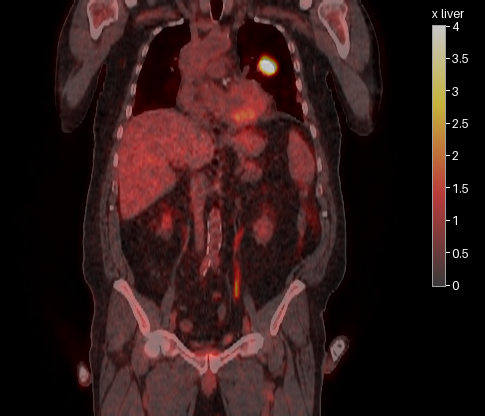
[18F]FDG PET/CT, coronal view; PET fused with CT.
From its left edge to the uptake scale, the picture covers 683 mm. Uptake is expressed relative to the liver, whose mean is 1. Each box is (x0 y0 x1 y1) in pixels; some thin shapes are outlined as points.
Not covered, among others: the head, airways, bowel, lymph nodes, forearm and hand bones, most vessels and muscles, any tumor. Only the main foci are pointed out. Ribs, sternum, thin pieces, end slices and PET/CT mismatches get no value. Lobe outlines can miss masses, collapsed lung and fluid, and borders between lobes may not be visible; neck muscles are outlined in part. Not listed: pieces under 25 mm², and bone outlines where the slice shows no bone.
The plane lies in the middle of the trunk.
The urinary bladder is at (198 347 217 356). Left kidney at (253 210 272 243). Right kidney at (157 216 171 240). Liver (118 109 212 218): mean uptake on this slice 1.0 times the whole liver's mean. The right middle lobe is at (135 78 177 112), mean uptake 0.3 times the liver's. The left upper lobe is at (238 22 300 118) and (252 63 254 74), mean uptake 0.3 times the liver's. The right upper lobe is at (140 25 189 80), mean uptake 0.2 times the liver's. Pancreas, (241 163 262 180), mean uptake 0.7 times the liver's. Spleen, (287 131 314 184), mean uptake 0.8 times the liver's. Stomach (224 131 265 159): mean uptake 1.0 times the liver's. Left thyroid lobe: (224 0 232 15). The right thyroid lobe is at (200 0 208 12). The myocardium is at outline 236,81 253,81 254,84 259,84 268,100 264,115 261,116 259,121 253,121 252,124 244,124 243,127 231,127 230,124 225,124 222,119 229,119 230,122 240,122 241,119 248,119 249,116 254,115 260,105 260,97 253,90 248,90 247,87 230,93 229,88, mean uptake 1.0 times the liver's. The left atrium is at (203 91 226 115), mean uptake 0.8 times the liver's. Right atrium (179 88 203 115): mean uptake 0.7 times the liver's. Left ventricle, (221 88 259 121), mean uptake 1.1 times the liver's. Aorta, (191 34 230 71) and (206 206 221 259), mean uptake 0.7 times the liver's. The left common iliac artery is at (212 256 218 268). The left iliac artery is at (243 316 248 324). Right common iliac artery: (200 256 210 277). Right iliac artery: (170 313 175 321). Left external iliac or femoral vein at (242 325 248 334). The right iliac or femoral vein is at (169 319 174 331). The inferior vena cava is at (190 160 204 252) and (192 116 204 133). The portal and splenic vein is at (235 166 241 174) and (178 163 182 165). The pulmonary artery is at (206 59 226 77), mean uptake 0.7 times the liver's. The left gluteus medius is at (295 297 306 331), mean uptake 0.3 times the liver's. Right gluteus medius (106 300 120 337): mean uptake 0.3 times the liver's. Left gluteus minimus (283 300 297 337): mean uptake 0.2 times the liver's. Right gluteus minimus, (119 294 133 331), mean uptake 0.4 times the liver's. Left iliopsoas outline 284,288 286,290 283,302 280,303 280,306 271,316 268,325 269,340 272,346 280,344 283,350 282,365 278,371 271,371 268,362 270,347 266,343 264,335 260,334 259,331 252,331 250,327 246,297 249,297 255,310 261,310 265,303 269,303 277,294 281,294: mean uptake 0.3 times the liver's. The right iliopsoas is at (135 294 172 331) and (132 353 147 374), mean uptake 0.4 times the liver's. Left hip bone, outline 255,332 262,338 259,349 256,352 248,352 247,356 241,356 241,353 237,352 232,359 228,359 223,365 219,365 217,371 212,371 210,357 218,357 219,353 224,353 237,341 246,338 247,335 254,335, mean uptake 0.6 times the liver's. Left ilium, outline 293,282 301,282 304,287 299,293 295,293 291,297 283,313 283,318 279,322 276,334 271,334 270,325 273,316 281,306, mean uptake 0.7 times the liver's. The right ilium, acetabulum and pubic bone are at outline 120,278 123,278 123,281 126,282 132,296 148,319 149,331 168,332 169,335 174,335 186,350 194,353 195,357 206,357 206,371 202,371 201,374 199,368 196,368 183,356 179,356 178,352 175,353 175,356 165,356 165,353 162,352 161,347 158,346 155,340 152,340 151,337 145,337 143,332 140,331 136,316 132,312 131,303 123,293 120,293 114,287 114,282 119,282, mean uptake 0.8 times the liver's. Right femur: (144 341 160 359). Left humerus, (318 0 348 58), mean uptake 0.6 times the liver's. The right humerus is at (87 0 118 40), mean uptake 0.7 times the liver's. The left scapula is at (300 0 311 8). The right scapula is at (125 0 135 5). Right ribs at (170 19 182 27) and (154 28 160 33) and (142 47 148 55) and (136 66 141 74) and (131 84 135 93) and (126 106 131 118) and (117 125 122 137) and (114 153 117 165) and (112 181 116 190). Left ribs at (254 16 267 24) and (277 25 283 30) and (288 44 293 52) and (294 63 299 71) and (296 78 300 90) and (302 103 306 115) and (311 125 315 137) and (318 160 320 171).
There is a focus of increased uptake in the left lung field, in or next to the left upper lobe (peak above 4 times the liver's mean, the top of the scale), at (258 53 277 74).
There is increased uptake outside the named organs at (235 282 236 296) (peak uptake 2.5 times the liver's mean).